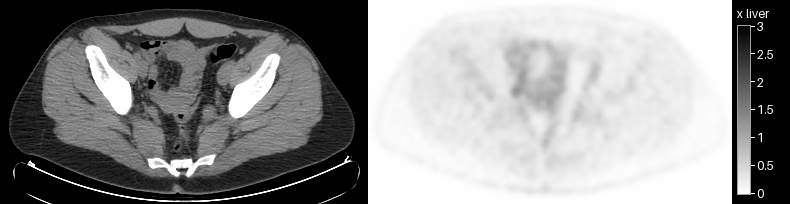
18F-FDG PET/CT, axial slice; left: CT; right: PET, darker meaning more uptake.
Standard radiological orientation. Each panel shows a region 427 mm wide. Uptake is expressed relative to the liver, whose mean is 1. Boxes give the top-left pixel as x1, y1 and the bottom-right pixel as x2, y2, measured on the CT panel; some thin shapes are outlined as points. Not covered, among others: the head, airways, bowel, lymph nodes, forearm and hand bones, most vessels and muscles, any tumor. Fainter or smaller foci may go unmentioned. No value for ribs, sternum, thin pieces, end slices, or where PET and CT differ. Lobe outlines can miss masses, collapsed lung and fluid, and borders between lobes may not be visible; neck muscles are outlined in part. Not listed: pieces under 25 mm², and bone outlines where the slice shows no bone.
Pelvis.
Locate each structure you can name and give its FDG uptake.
Left external iliac artery: x1=224 y1=61 x2=232 y2=65. Right external iliac artery: x1=134 y1=53 x2=141 y2=61. The left external iliac vein is at x1=217 y1=65 x2=228 y2=85. Right external iliac vein at x1=139 y1=62 x2=147 y2=77. The left gluteus maximus is at x1=214 y1=124 x2=308 y2=171, mean uptake 0.2 times the liver's. Right gluteus maximus, outline 51,113 85,120 113,132 138,151 145,160 147,169 136,170 101,151 66,141 57,133, mean uptake 0.2 times the liver's. Left gluteus medius, x1=246 y1=57 x2=318 y2=128, mean uptake 0.2 times the liver's. The right gluteus medius is at x1=44 y1=54 x2=94 y2=119 and x1=102 y1=118 x2=114 y2=124, mean uptake 0.3 times the liver's. Left gluteus minimus, outline 288,55 294,56 296,60 285,91 271,105 258,109 259,102 278,78 282,60, mean uptake 0.2 times the liver's. Right gluteus minimus, outline 73,46 82,51 87,73 108,102 108,108 91,101 76,86 71,68 70,52, mean uptake 0.3 times the liver's. Left iliopsoas x1=226 y1=36 x2=278 y2=83: mean uptake 0.2 times the liver's. Right iliopsoas, x1=87 y1=31 x2=137 y2=80, mean uptake 0.3 times the liver's. Left ilium, x1=229 y1=54 x2=278 y2=117, mean uptake 0.4 times the liver's. The right ilium is at x1=86 y1=46 x2=130 y2=114, mean uptake 0.5 times the liver's. Sacrum at x1=148 y1=155 x2=214 y2=175.